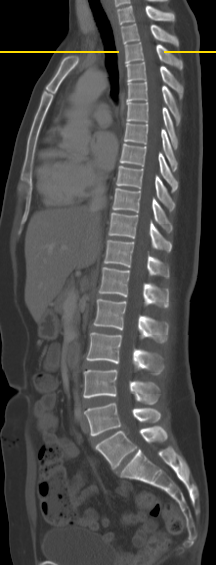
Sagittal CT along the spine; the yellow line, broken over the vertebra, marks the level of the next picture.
The slice is at T3.
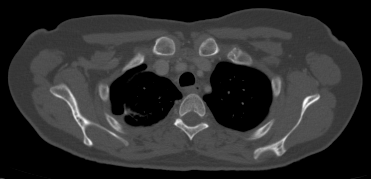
Transverse CT slice, bone window.
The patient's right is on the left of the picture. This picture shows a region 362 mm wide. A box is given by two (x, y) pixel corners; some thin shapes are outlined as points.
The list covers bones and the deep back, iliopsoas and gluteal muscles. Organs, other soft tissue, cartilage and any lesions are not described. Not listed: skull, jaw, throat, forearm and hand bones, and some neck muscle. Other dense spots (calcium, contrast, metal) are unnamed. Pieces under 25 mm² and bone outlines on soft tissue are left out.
The T3 vertebra is at (178, 94)-(205, 115) and (174, 119)-(206, 139). Left rib 1 at (227, 46)-(250, 62). Left rib 2 at (272, 76)-(280, 93). Left rib 3 at (254, 119)-(274, 138). Right rib 1 at (123, 53)-(143, 68). Right rib 2: (98, 83)-(108, 98). Right rib 3: (104, 113)-(119, 130). The left clavicle is at (198, 37)-(219, 56). Right clavicle: (152, 37)-(175, 55). The left scapula is at outline (315, 93) (319, 98) (305, 110) (299, 124) (287, 137) (284, 151) (279, 155) (268, 151) (255, 157) (254, 151) (257, 148) (277, 141) (295, 125) (303, 99). The right scapula is at outline (61, 83) (69, 88) (82, 114) (100, 127) (92, 125) (87, 129) (91, 145) (84, 142) (82, 131) (68, 105) (50, 91) and (106, 130)-(119, 138). Left paraspinal muscles at (195, 131)-(222, 150). Right paraspinal muscles: (155, 128)-(186, 149).